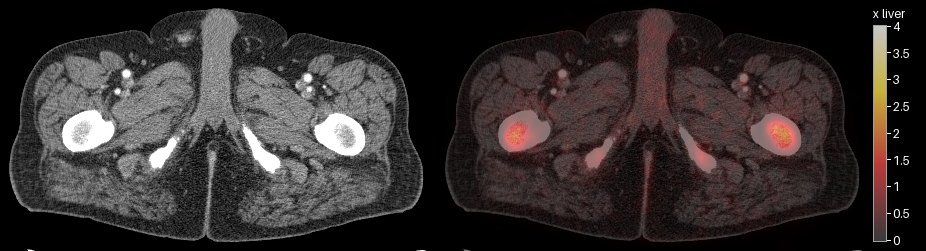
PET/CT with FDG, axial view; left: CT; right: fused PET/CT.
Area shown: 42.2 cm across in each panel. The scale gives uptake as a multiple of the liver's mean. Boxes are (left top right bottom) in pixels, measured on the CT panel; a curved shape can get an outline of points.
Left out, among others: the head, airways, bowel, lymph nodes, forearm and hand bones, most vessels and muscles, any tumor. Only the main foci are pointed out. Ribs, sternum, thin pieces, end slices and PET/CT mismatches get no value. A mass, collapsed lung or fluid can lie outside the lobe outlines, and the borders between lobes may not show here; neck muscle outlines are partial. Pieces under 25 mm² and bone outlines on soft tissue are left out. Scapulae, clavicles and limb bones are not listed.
The slice passes through the pelvis.
[{"structure": "left gluteus maximus", "location": "(243 171 377 223)", "uptake": "mean uptake 0.1 times the liver's"}, {"structure": "right gluteus maximus", "location": "(47 162 172 216)", "uptake": "mean uptake 0.1 times the liver's"}, {"structure": "left hip bone", "location": "outline 243,122 260,146 279,159 280,166 274,172 264,169 253,156 243,132", "uptake": "mean uptake 0.8 times the liver's"}, {"structure": "right hip bone", "location": "(150 137 179 167)"}]
There is increased uptake outside the named organs at (343 130 351 137) (peak uptake 2.2 times the liver's mean).